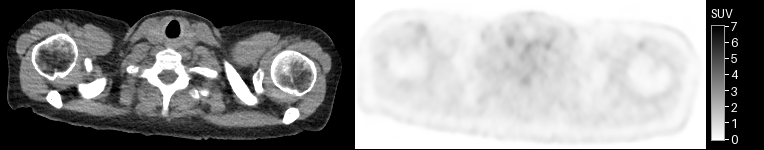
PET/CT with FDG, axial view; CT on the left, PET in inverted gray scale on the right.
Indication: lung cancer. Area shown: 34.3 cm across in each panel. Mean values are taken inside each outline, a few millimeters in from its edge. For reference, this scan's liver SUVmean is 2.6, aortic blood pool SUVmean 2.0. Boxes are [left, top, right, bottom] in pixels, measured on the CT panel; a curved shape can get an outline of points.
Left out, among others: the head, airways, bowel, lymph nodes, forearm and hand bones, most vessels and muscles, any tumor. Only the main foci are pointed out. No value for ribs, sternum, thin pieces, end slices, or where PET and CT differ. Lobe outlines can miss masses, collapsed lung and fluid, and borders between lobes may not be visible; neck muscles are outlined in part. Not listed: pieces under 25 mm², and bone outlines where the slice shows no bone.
Level of the thoracic inlet.
Structures:
Left lobe of the thyroid: [185, 33, 191, 43]
Right lobe of the thyroid: [153, 29, 161, 40]
Left paraspinal muscles: [171, 91, 194, 113]; mean SUV 0.9
Right paraspinal muscles: [137, 85, 160, 109]; mean SUV 0.9
Left clavicle: outline 228,66 248,90 260,99 257,104 249,104 237,94 228,74; mean SUV 0.5
Right clavicle: [77, 79, 104, 97]
Left humerus: [271, 50, 316, 95]; mean SUV 0.3
Right humerus: [32, 34, 76, 79]; mean SUV 0.6
Left scapula: [254, 71, 263, 97] and [284, 107, 298, 122]
Right scapula: [47, 90, 61, 107] and [86, 60, 91, 70]
Vertebrae (parts of three levels): [156, 49, 180, 62] and outline 157,62 179,63 189,75 186,84 168,98 164,113 162,90 147,78 134,76 135,71 148,70 and [191, 90, 197, 97]
Right rib: [127, 66, 138, 72]
Left ribs: [193, 68, 216, 76] and [198, 90, 208, 94]